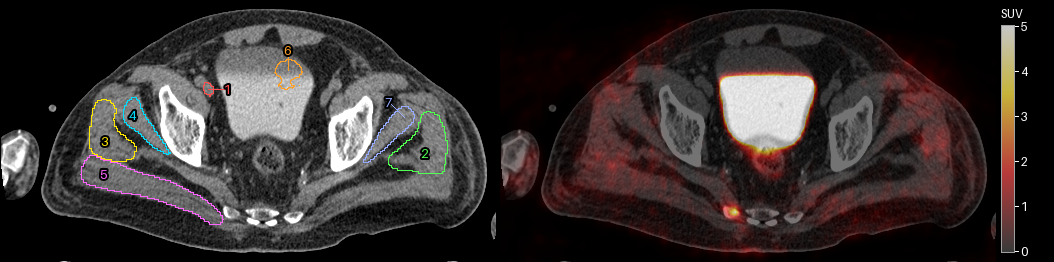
18F-FDG PET/CT, axial slice; left: CT; right: fused PET/CT.
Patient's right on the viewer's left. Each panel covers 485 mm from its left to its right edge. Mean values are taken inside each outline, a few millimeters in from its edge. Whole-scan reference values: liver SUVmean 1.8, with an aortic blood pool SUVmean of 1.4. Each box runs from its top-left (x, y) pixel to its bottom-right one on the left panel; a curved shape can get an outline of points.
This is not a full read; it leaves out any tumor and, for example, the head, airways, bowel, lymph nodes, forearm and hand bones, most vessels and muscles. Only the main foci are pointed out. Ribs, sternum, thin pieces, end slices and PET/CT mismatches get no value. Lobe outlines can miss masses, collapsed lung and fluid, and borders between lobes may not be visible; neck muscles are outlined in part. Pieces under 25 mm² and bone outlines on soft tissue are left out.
The slice passes through the pelvis.
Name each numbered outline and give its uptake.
1: right external iliac vein
2: left gluteus medius, SUVmean 0.4
3: right gluteus medius, SUVmean 0.5
4: right gluteus minimus, SUVmean 0.2
5: right gluteus maximus, SUVmean 0.5
6: urinary bladder, peak above SUV 5, the top of the scale
7: left gluteus minimus, SUVmean 0.3
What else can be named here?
Left external iliac artery: (329, 79) to (342, 90)
Right external iliac artery: (194, 75) to (205, 85)
Left external iliac vein: (320, 88) to (331, 105)
Left gluteus maximus: outline (443, 172) (450, 182) (444, 196) (378, 199) (348, 208) (322, 224) (308, 222) (309, 215) (326, 200) (351, 186); SUVmean 0.4
Left iliopsoas: (332, 74) to (390, 110); SUVmean 0.1
Right iliopsoas: (146, 69) to (203, 111); SUVmean 0.0
Left ilium and acetabulum: (328, 96) to (372, 170); SUVmean 0.0
Right ilium and acetabulum: (159, 85) to (203, 166); SUVmean 0.0
Sacrum: (245, 210) to (278, 226) and (284, 213) to (301, 223) and (224, 207) to (238, 218); SUVmean 0.1
Increased uptake in or close to the urinary bladder lies at (235, 76) to (313, 148); peak above SUV 5, the top of the scale.
Further areas of uptake in the abdomen or pelvis: (220, 76) to (268, 150) and (283, 127) to (303, 146); brightest of these: peak above SUV 5, the top of the scale.